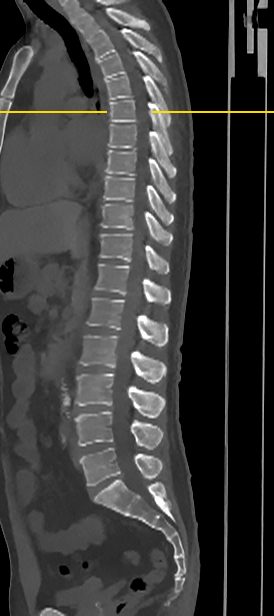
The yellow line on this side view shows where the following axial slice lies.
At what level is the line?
The line runs through the body of T6.
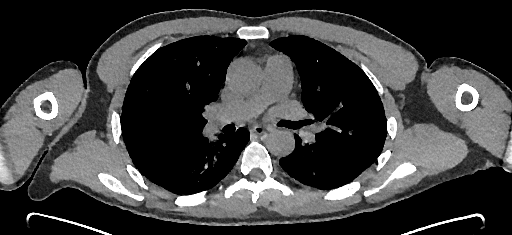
Transverse CT slice, soft-tissue window.
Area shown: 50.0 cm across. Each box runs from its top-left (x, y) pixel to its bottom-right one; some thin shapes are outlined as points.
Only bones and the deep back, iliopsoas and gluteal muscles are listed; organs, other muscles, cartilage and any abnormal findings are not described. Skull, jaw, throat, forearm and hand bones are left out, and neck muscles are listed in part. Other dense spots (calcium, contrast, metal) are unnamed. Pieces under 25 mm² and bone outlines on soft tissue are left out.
[{"structure": "part of T5", "location": "(252, 195) to (258, 202)"}, {"structure": "T6 vertebra", "location": "(239, 143) to (272, 174) and (232, 179) to (281, 194)"}, {"structure": "left 3rd rib", "location": "(361, 64) to (382, 93)"}, {"structure": "left 4th rib", "location": "(388, 117) to (396, 139)"}, {"structure": "left 5th rib", "location": "(377, 150) to (390, 170)"}, {"structure": "left 6th rib", "location": "(322, 183) to (359, 199)"}, {"structure": "right 3rd rib", "location": "(131, 43) to (160, 73)"}, {"structure": "right 4th rib", "location": "(112, 110) to (120, 142)"}, {"structure": "right 5th rib", "location": "(127, 164) to (146, 188)"}, {"structure": "right 6th rib", "location": "(175, 191) to (209, 205)"}, {"structure": "sternum", "location": "(238, 26) to (268, 38)"}, {"structure": "left humerus", "location": "(456, 83) to (478, 110)"}, {"structure": "right humerus", "location": "(34, 91) to (57, 119)"}, {"structure": "left scapula", "location": "outline (404, 163) (415, 166) (415, 170) (406, 176) (393, 179) (374, 193) (367, 196) (365, 194) (368, 189) (375, 189) (383, 185) (390, 178) (390, 175)"}, {"structure": "right scapula", "location": "outline (100, 174) (112, 175) (122, 183) (127, 191) (142, 195) (142, 199) (135, 199) (128, 194) (113, 191) (103, 184)"}, {"structure": "left deep back muscles", "location": "(260, 191) to (302, 210)"}, {"structure": "right deep back muscles", "location": "(212, 191) to (251, 211)"}]